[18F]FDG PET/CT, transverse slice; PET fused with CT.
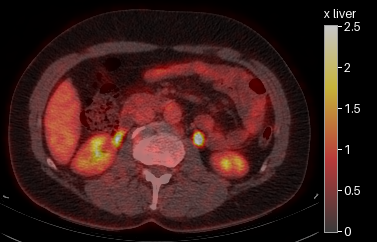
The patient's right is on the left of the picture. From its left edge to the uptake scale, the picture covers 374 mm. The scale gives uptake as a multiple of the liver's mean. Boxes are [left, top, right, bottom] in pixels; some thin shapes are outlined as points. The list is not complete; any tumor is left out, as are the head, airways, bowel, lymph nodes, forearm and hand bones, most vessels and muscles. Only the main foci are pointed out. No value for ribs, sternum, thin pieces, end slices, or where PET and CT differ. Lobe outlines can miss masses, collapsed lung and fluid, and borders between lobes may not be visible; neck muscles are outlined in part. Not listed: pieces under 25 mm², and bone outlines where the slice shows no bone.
Abdominal level.
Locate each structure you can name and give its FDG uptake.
Left kidney [209, 151, 248, 177]: mean uptake 1.2 times the liver's. Right kidney [71, 133, 115, 176]: mean uptake 1.2 times the liver's. The liver is at [44, 78, 80, 163], here 1.0 times the whole liver's mean. The aorta is at [163, 104, 181, 123], mean uptake 0.7 times the liver's. Inferior vena cava, [134, 108, 154, 123], mean uptake 0.8 times the liver's. Left deep back muscles [160, 183, 222, 216]: mean uptake 0.2 times the liver's. Right deep back muscles [88, 180, 150, 213]: mean uptake 0.3 times the liver's. Left psoas, [182, 142, 202, 173], mean uptake 0.2 times the liver's. Right psoas [115, 141, 132, 171]: mean uptake 0.3 times the liver's. Vertebra [134, 136, 183, 167] and outline 146,172 156,178 163,175 169,176 166,182 158,186 156,203 153,209 150,207 153,200 153,184 146,179: mean uptake 0.6 times the liver's. Right rib at [47, 159, 54, 168].
Increased uptake in or close to the right kidney lies at [95, 142, 100, 156] and [115, 134, 120, 143]; highest among them: peak over 2.5 x liver, where the scale ends.
Further areas of uptake in the abdomen or pelvis: [194, 133, 202, 144]; peak over 2.5 x liver, where the scale ends.